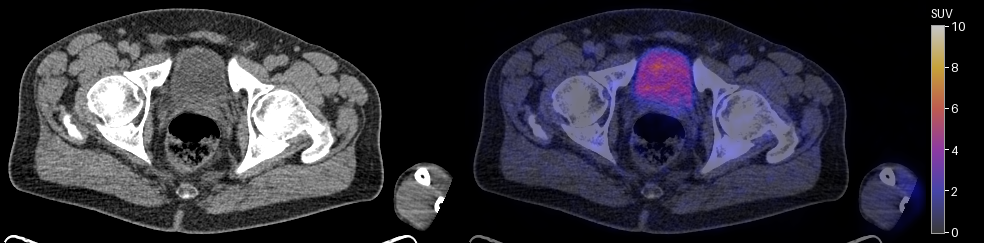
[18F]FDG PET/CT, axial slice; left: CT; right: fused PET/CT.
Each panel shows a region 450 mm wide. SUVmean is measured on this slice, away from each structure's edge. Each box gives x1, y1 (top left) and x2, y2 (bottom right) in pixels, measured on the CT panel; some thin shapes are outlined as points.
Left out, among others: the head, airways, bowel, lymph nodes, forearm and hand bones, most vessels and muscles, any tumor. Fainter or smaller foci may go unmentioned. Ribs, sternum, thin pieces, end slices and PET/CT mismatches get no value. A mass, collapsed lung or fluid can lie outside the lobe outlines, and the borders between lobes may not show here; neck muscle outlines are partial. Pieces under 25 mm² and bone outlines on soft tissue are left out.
The slice passes through the pelvis.
On this slice:
- Urinary bladder: x1=170 y1=47 x2=227 y2=100; peak SUV 5.8 in this picture
- Left femoral artery: x1=277 y1=54 x2=287 y2=65
- Right femoral artery: x1=119 y1=41 x2=129 y2=51
- Left femoral vein: x1=264 y1=55 x2=278 y2=70
- Right femoral vein: x1=128 y1=45 x2=139 y2=57
- Left gluteus maximus: x1=207 y1=155 x2=352 y2=213; SUVmean 0.5
- Right gluteus maximus: x1=39 y1=138 x2=163 y2=205; SUVmean 0.5
- Right gluteus medius: x1=39 y1=95 x2=69 y2=136; SUVmean 0.8
- Left iliopsoas: x1=280 y1=61 x2=323 y2=110; SUVmean 0.7
- Right iliopsoas: x1=80 y1=43 x2=118 y2=65; SUVmean 0.6
- Left hip bone around the acetabulum: outline 231,58 235,58 236,64 257,81 272,86 266,96 257,97 253,103 256,119 265,134 284,140 287,145 279,153 260,160 241,173 236,171 247,154 250,139 248,98 243,91 234,91 231,87 227,70; SUVmean 1.2
- Right hip bone around the acetabulum: outline 168,58 172,60 169,73 163,84 150,92 141,134 149,158 147,162 103,136 100,126 127,120 136,107 139,92 136,93 123,74 158,65; SUVmean 1.1
- Coccyx or lowest sacrum: x1=184 y1=185 x2=190 y2=197
- Left femur: x1=253 y1=89 x2=332 y2=162; SUVmean 0.7
- Right femur: x1=86 y1=75 x2=142 y2=126 and x1=63 y1=115 x2=82 y2=139; SUVmean 0.5